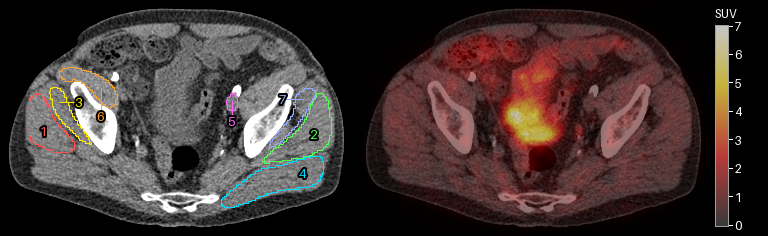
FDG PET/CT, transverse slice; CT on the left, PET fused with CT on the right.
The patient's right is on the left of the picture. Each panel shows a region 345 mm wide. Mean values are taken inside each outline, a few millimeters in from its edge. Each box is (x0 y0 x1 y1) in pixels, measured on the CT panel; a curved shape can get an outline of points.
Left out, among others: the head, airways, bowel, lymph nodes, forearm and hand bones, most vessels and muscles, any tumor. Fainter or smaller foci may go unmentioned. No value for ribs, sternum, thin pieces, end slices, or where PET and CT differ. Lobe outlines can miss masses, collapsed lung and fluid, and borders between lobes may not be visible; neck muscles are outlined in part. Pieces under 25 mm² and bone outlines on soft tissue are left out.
The slice passes through the pelvis.
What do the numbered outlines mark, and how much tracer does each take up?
1: right gluteus medius, SUVmean 0.9
2: left gluteus medius, SUVmean 0.7
3: right gluteus minimus, SUVmean 0.8
4: left gluteus maximus, SUVmean 0.6
5: left external iliac vein
6: right iliopsoas, SUVmean 1.1
7: left gluteus minimus, SUVmean 0.7
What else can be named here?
Urinary bladder: (161 57 198 83); peak SUV 3.7 in this picture
Left external iliac artery: (233 85 240 95)
Right external iliac artery: (110 73 118 79)
Right external iliac vein: (116 82 126 99)
Right gluteus maximus: (32 148 141 207); SUVmean 0.6
Left iliopsoas: (238 65 302 115); SUVmean 0.8
Left ilium: (243 86 293 157); SUVmean 1.0
Right ilium: (70 81 115 152); SUVmean 0.9
Sacrum: (142 193 218 212); SUVmean 0.8
Further areas of uptake in the abdomen or pelvis: (149 103 197 142); peak SUV 6.7 in this picture.